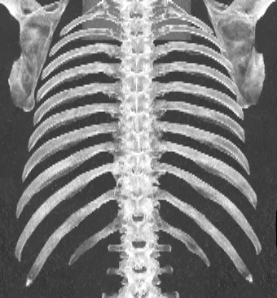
Thick-slab coronal CT projection of the posterior ribs.
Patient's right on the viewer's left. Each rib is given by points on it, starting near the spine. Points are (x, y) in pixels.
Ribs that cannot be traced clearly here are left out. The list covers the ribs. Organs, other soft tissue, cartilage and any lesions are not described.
Right 1st rib: (106, 6) (86, 13)
Right 2nd rib: (106, 15) (65, 29)
Right 3rd rib: (107, 31) (86, 32) (66, 39)
Right 4th rib: (108, 49) (87, 50) (66, 57)
Right 5th rib: (107, 69) (86, 69) (65, 76)
Right 6th rib: (106, 88) (86, 90) (65, 96)
Right 7th rib: (107, 107) (86, 111) (65, 118)
Right 8th rib: (107, 127) (86, 132) (66, 141)
Right 9th rib: (107, 146) (86, 153) (65, 167)
Right 10th rib: (107, 167) (86, 177) (66, 192)
Right 11th rib: (108, 196) (87, 209) (67, 225)
Right 12th rib: (109, 229) (89, 243) (70, 261)
Left 1st rib: (164, 5)
Left 2nd rib: (164, 15)
Left 3rd rib: (165, 29) (186, 29)
Left 4th rib: (166, 48) (187, 47) (208, 51)
Left 5th rib: (165, 68) (186, 67) (207, 72)
Left 6th rib: (165, 87) (186, 87) (206, 93)
Left 7th rib: (165, 106) (186, 107) (207, 115)
Left 8th rib: (165, 127) (186, 130) (207, 139)
Left 9th rib: (166, 146) (186, 151) (207, 163)
Left 10th rib: (165, 167) (186, 176) (207, 191)
Left 11th rib: (166, 195) (187, 209) (209, 228)
Left 12th rib: (167, 228) (189, 243)